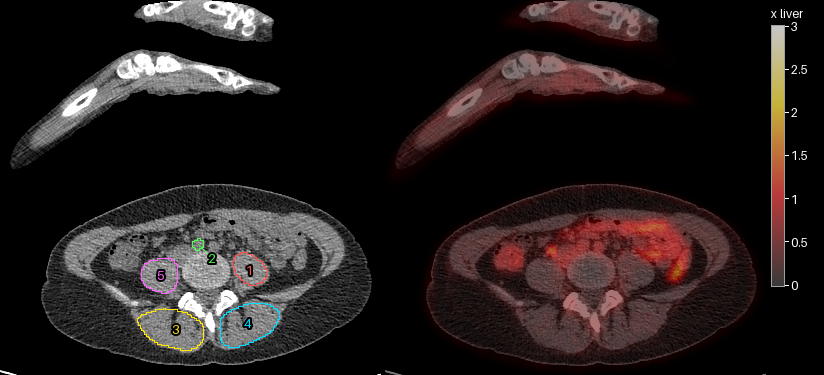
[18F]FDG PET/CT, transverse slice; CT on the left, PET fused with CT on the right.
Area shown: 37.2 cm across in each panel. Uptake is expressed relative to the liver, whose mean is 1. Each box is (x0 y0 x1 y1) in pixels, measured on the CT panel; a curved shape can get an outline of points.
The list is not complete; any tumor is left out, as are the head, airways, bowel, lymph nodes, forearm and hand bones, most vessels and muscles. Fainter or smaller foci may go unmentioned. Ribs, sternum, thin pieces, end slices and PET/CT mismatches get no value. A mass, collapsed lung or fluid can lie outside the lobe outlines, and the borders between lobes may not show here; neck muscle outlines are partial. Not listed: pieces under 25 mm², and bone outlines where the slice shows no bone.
Abdomen.
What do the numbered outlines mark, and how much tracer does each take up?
1: left psoas muscle, about 0.3 x liver
2: right common iliac artery
3: right paraspinal muscles, about 0.2 x liver
4: left paraspinal muscles, about 0.2 x liver
5: right psoas muscle, about 0.2 x liver
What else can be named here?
Left common iliac artery: (209 241 220 250)
Right iliac bone: (109 286 128 300)
Vertebrae (parts of two levels): (221 291 236 302) and (178 292 191 307) and (217 297 233 313) and (184 300 214 331)